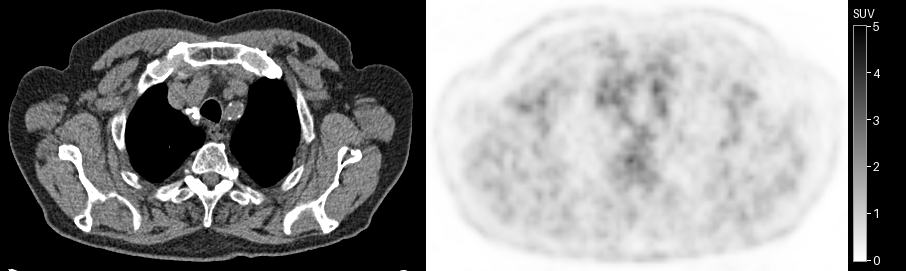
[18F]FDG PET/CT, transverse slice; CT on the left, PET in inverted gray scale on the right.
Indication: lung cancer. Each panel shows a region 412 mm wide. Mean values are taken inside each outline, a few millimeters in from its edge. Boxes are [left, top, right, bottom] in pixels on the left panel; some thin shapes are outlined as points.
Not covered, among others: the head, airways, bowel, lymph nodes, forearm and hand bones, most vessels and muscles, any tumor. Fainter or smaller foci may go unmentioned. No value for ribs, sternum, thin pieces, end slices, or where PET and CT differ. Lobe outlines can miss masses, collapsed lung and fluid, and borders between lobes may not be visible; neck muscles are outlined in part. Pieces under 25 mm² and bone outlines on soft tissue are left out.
The slice passes through the chest.
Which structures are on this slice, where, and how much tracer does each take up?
The left upper lobe is at [231, 79, 298, 184], SUVmean 0.7. Right upper lobe [125, 85, 203, 181]: SUVmean 0.6. Left deep back muscles [214, 201, 249, 226]: SUVmean 0.7. Right deep back muscles, [167, 199, 201, 224], SUVmean 0.9. Left scapula outline 344,146 358,150 361,157 341,169 338,185 325,200 324,211 337,225 325,232 305,210 292,223 290,232 286,232 285,216 297,203 316,200 333,182 338,151: SUVmean 0.8. The right scapula is at outline 62,144 79,149 84,174 99,191 105,195 115,191 129,202 139,217 136,227 130,208 116,196 93,203 89,230 76,224 76,216 88,204 88,194 76,166 59,157, SUVmean 1.0. Sternum at [184, 42, 244, 65]. Vertebrae (parts of two levels) [193, 144, 230, 175] and outline 191,177 200,180 206,189 193,187 190,190 192,195 181,201 173,201 171,197 177,190 190,187 188,182 and [216, 180, 230, 187] and outline 193,188 208,191 229,188 213,205 209,226 204,224 204,204 and [231, 191, 247, 204]: SUVmean 1.9. The right ribs are at [139, 68, 158, 93] and [113, 114, 124, 149] and [184, 170, 188, 181] and [122, 173, 140, 187] and [156, 182, 180, 200]. The left ribs are at [273, 72, 281, 78] and [298, 93, 313, 141] and [282, 167, 301, 189] and [229, 174, 237, 183] and [239, 184, 261, 203].